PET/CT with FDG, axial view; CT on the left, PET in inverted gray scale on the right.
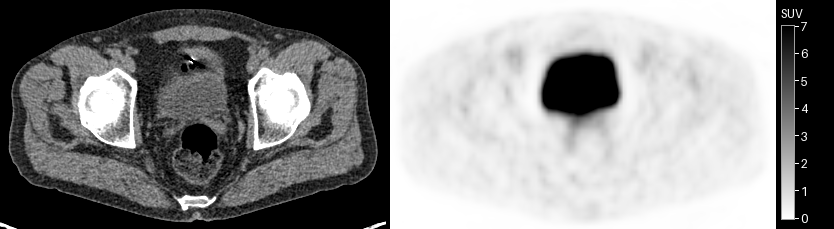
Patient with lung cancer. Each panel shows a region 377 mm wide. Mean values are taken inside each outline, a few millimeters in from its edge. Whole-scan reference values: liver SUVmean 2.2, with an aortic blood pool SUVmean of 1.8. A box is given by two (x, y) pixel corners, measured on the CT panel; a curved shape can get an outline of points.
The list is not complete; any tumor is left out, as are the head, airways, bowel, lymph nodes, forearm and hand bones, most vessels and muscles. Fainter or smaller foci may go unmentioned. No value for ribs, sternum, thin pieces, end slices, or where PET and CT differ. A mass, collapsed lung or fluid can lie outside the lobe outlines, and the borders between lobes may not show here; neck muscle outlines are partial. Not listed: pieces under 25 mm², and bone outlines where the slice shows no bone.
Pelvic level.
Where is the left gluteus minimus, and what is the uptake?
Outline (324, 74) (333, 82) (329, 105) (309, 135) (301, 138) (299, 131) (310, 115); mean SUV 0.8.
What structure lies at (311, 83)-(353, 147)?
Left gluteus medius, mean SUV 0.7.
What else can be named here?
Right iliac bone and acetabulum: (80, 68)-(136, 147); mean SUV 0.6
Left external iliac or femoral vein: (247, 56)-(259, 72)
Left iliac bone and acetabulum: (248, 68)-(309, 149); mean SUV 0.7
Right femur: (92, 94)-(107, 109)
Left external iliac or femoral artery: (257, 48)-(269, 58)
Right gluteus medius: (22, 83)-(62, 147); mean SUV 0.7
Right gluteus minimus: outline (56, 83) (61, 86) (62, 98) (70, 110) (87, 129) (89, 136) (86, 138) (71, 133) (54, 113) (51, 91); mean SUV 0.8
Right external iliac or femoral artery: (110, 49)-(121, 58)
Left iliopsoas muscle: (267, 45)-(315, 72); mean SUV 0.8
Left femur: (275, 92)-(291, 109)
Right iliopsoas muscle: (66, 48)-(116, 73); mean SUV 0.9
Bladder: (157, 58)-(226, 118); peak above the display maximum of SUV 7
Right gluteus maximus: (30, 145)-(166, 205); mean SUV 0.5
Right external iliac or femoral vein: (120, 54)-(135, 72)
Coccyx or lowest sacrum: (177, 196)-(212, 209)
Left gluteus maximus: outline (351, 137) (358, 145) (358, 158) (347, 169) (290, 182) (252, 201) (239, 204) (225, 201) (225, 194) (231, 186) (259, 166) (294, 154) (329, 150); mean SUV 0.5